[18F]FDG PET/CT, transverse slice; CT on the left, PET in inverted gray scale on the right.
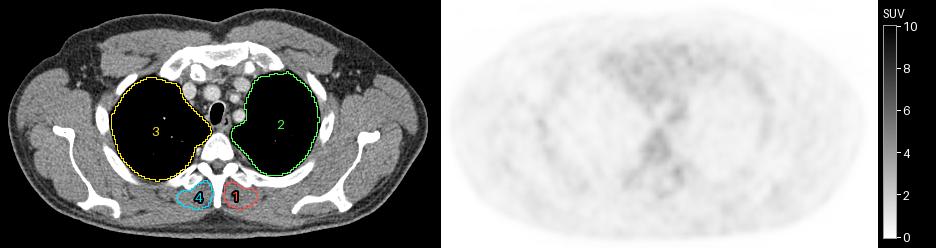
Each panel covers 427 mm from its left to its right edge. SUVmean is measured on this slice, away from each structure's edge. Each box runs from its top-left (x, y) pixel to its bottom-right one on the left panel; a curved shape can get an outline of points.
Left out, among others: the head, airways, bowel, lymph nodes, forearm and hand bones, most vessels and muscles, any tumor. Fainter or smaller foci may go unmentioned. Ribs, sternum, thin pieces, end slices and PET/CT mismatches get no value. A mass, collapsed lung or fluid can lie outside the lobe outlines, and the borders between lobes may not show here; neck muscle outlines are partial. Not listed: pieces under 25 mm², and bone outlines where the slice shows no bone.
Thoracic level.
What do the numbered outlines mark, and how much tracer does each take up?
1: left deep back muscles, SUVmean about 0.9
2: left upper lobe, SUVmean about 0.7
3: right upper lobe, SUVmean about 0.6
4: right deep back muscles, SUVmean about 0.9
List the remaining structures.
Left clavicle: (244, 61) to (254, 72)
Right clavicle: (190, 63) to (205, 80)
Left scapula: outline (375, 131) (378, 138) (363, 146) (359, 160) (343, 182) (343, 193) (350, 204) (347, 209) (340, 210) (331, 201) (324, 200) (305, 203) (293, 211) (303, 197) (328, 192) (356, 159) (358, 135); SUVmean about 1.1
Right scapula: outline (55, 126) (73, 131) (75, 164) (98, 195) (117, 202) (119, 213) (116, 216) (112, 208) (104, 204) (88, 208) (79, 204) (87, 198) (88, 189) (71, 161) (69, 141) (54, 132); SUVmean about 0.9
Sternum: (192, 42) to (249, 67)
Vertebrae (parts of two levels): (201, 133) to (233, 159) and (198, 163) to (210, 172) and (224, 163) to (236, 172) and outline (235, 168) (236, 170) (223, 180) (219, 194) (219, 206) (215, 206) (214, 185) (211, 179) (201, 171) (219, 176) and (234, 173) to (250, 186) and (184, 174) to (200, 189); SUVmean about 2.6
Right ribs: (160, 63) to (172, 79) and (117, 76) to (136, 95) and (97, 108) to (108, 133) and outline (104, 148) (108, 148) (116, 154) (131, 178) (136, 182) (129, 181) (115, 170) (107, 158) and (168, 163) to (198, 186)
Left ribs: (266, 56) to (282, 70) and (308, 74) to (325, 99) and (320, 114) to (333, 142) and outline (238, 163) (268, 177) (288, 176) (309, 163) (311, 167) (304, 176) (287, 186) (269, 186) (253, 183)